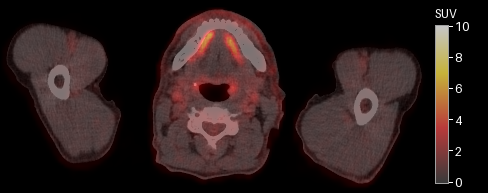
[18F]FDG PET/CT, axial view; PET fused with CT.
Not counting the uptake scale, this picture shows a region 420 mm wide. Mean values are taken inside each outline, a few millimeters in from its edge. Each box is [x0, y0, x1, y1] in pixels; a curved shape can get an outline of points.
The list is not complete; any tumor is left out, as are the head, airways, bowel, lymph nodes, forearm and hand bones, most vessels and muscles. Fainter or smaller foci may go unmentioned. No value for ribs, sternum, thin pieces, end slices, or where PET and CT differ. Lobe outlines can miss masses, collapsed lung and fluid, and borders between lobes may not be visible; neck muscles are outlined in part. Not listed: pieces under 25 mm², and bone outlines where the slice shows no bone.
Level of the upper cervical spine.
On this slice:
- Left humerus: [354, 87, 377, 124]; SUVmean 0.7
- Right humerus: [48, 64, 69, 98]; SUVmean 0.5
- Cervical vertebra: [188, 108, 237, 147]; SUVmean 1.4
There is a focus of increased uptake at the level of the upper neck, over 4 cm in front of the spine, near the midline (peak SUV 6.1 in this picture), at [190, 30, 214, 60]. There is a focus of increased uptake at the level of the upper neck, over 4 cm in front of the spine (peak SUV 5.7 in this picture), at [224, 34, 241, 61]. A focus of increased uptake lies at the level of the upper neck, left of the midline, in front of the spine, at [229, 83, 236, 92]; peak SUV 3.8 in this picture. There is a focus of increased uptake at the level of the upper neck, right of the midline, in front of the spine (peak SUV 3.2 in this picture), at [193, 82, 200, 89].